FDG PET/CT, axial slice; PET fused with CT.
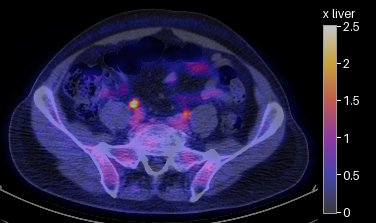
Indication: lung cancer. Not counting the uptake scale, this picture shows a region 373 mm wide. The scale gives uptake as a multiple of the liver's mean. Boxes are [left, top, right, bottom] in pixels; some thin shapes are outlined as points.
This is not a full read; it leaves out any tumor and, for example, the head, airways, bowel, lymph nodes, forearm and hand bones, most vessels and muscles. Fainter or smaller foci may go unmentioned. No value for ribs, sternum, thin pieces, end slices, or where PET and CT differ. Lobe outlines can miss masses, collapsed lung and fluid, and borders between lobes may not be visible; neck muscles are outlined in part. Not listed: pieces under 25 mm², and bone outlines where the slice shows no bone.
The slice passes through the pelvis.
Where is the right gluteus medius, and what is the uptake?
Outline 34,112 93,163 97,170 95,176 88,175 60,159 39,141 31,122; mean uptake 0.4 times the liver's.
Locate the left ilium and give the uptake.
Outline 273,102 282,111 282,119 275,131 221,165 210,179 207,189 196,200 191,201 192,182 210,157 210,151 213,150 219,156 227,156 246,146 259,133 266,108; mean uptake 0.5 times the liver's.
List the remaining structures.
Left gluteus medius: outline 278,132 281,134 279,143 265,159 230,181 220,184 214,182 216,175 226,165; mean uptake 0.3 times the liver's
Right gluteus maximus: outline 58,165 67,166 94,181 99,187 98,190 92,191 78,184 63,174 58,169; mean uptake 0.3 times the liver's
Right iliacus: [65, 121, 103, 143]
Left iliopsoas: [215, 140, 242, 152]
Right ilium: outline 42,87 50,90 57,115 72,134 91,147 103,143 102,151 117,173 118,186 114,197 101,183 101,175 91,157 51,123 38,108 34,94; mean uptake 0.6 times the liver's
Right iliac vein: [129, 115, 139, 125]
Left iliac vein: [167, 117, 187, 129]
Left deep back muscles: [161, 177, 186, 200]; mean uptake 0.4 times the liver's
Left iliacus: [247, 114, 261, 140]
Left psoas: [188, 106, 216, 134]; mean uptake 0.3 times the liver's
Left iliac artery: [175, 113, 185, 120]
Right deep back muscles: [121, 173, 151, 199]; mean uptake 0.4 times the liver's
Right iliac artery: [135, 107, 143, 115]
Sacrum: [102, 134, 209, 179]; mean uptake 0.7 times the liver's
Right psoas: [100, 102, 129, 129]; mean uptake 0.4 times the liver's
Vertebra: [143, 124, 178, 137]
There is also increased uptake at [130, 100, 137, 107] (peak above 2.5 times the liver's mean, the top of the scale), outside the named organs.